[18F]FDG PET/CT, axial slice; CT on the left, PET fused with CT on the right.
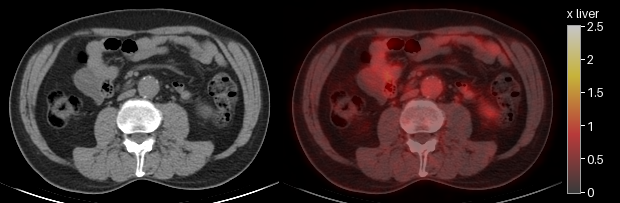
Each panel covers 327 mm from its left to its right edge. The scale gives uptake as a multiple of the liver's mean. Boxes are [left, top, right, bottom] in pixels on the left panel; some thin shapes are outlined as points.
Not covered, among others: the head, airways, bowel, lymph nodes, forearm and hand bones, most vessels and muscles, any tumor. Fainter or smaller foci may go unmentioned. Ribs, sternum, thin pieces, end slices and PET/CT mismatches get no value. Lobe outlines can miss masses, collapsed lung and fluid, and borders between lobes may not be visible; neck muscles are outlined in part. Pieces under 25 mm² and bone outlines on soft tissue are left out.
The slice passes through the abdomen.
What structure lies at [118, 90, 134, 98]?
Inferior vena cava.
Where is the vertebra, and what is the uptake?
At [117, 101, 160, 133] and [126, 141, 151, 176]; mean uptake 0.4 times the liver's.
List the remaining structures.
Right deep back muscles: [79, 151, 134, 179]; mean uptake 0.3 times the liver's
Aorta: [138, 76, 158, 97]; mean uptake 0.8 times the liver's
Right psoas: [95, 108, 115, 143]; mean uptake 0.3 times the liver's
Left kidney: [199, 105, 211, 115]
Left deep back muscles: [146, 146, 201, 177]; mean uptake 0.3 times the liver's
Left psoas: [163, 104, 187, 137]; mean uptake 0.3 times the liver's